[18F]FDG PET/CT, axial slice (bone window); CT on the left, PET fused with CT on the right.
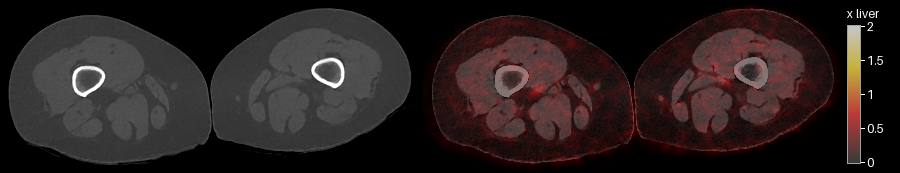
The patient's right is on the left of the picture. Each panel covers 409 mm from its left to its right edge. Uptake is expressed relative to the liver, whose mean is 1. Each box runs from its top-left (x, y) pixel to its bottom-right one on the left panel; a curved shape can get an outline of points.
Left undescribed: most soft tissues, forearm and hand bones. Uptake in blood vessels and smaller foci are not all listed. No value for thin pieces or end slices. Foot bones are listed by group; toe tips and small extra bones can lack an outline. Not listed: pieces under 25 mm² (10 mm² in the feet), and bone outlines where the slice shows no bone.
Thigh level.
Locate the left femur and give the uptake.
At (311, 56) to (346, 87); mean uptake 0.1 times the liver's.
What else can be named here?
Right femur: (72, 64) to (105, 97); mean uptake 0.1 times the liver's